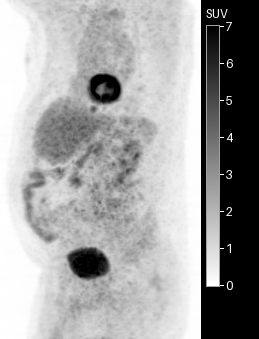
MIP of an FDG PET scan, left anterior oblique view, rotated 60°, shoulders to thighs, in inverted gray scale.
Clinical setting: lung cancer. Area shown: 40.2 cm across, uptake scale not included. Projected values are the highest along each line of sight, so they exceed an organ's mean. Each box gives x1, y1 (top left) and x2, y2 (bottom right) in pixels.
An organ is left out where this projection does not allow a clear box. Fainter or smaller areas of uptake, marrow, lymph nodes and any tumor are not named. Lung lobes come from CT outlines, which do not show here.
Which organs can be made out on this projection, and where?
Heart x1=63 y1=64 x2=123 y2=113: peak over SUV 7, where the scale ends. Liver x1=30 y1=100 x2=109 y2=165: projected value about SUV 3.3. The spleen is at x1=125 y1=113 x2=159 y2=149, projected value about SUV 2.1. The left kidney is at x1=106 y1=134 x2=148 y2=198, peak SUV 5.3 in this picture. Right kidney x1=62 y1=136 x2=110 y2=198: peak SUV 5.2 in this picture. The urinary bladder is at x1=65 y1=247 x2=111 y2=285, peak over SUV 7, where the scale ends.